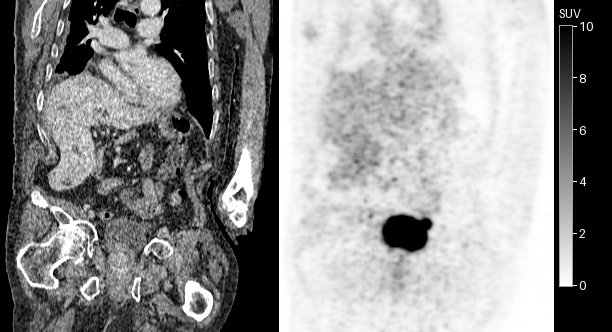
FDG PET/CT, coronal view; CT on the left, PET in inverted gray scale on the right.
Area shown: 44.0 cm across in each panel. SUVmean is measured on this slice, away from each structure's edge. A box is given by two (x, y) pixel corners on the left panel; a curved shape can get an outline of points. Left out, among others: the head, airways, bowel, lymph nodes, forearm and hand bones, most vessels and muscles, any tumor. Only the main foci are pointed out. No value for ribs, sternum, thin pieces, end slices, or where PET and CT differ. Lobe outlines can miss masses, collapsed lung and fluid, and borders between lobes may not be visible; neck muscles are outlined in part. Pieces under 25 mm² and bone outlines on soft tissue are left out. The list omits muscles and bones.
The plane lies in the middle of the trunk.
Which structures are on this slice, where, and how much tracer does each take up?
Bladder, (105, 219)-(144, 250), peak above the display maximum of SUV 10. Liver (45, 75)-(159, 185): mean SUV 3.2. Lower lobe of the right lung: (57, 64)-(81, 70). Middle lobe of the right lung: (60, 51)-(91, 65). Upper lobe of the left lung (156, 0)-(211, 134): mean SUV 0.4, well below the liver. The upper lobe of the right lung is at (65, 0)-(96, 53) and (97, 0)-(117, 12), mean SUV 1.0, well below the liver. Pancreas (114, 129)-(138, 147): mean SUV 2.2, below the liver. The stomach with its contents is at (158, 113)-(188, 138), mean SUV 1.9, below the liver. The heart muscle is at outline (154, 56) (165, 58) (176, 69) (180, 77) (181, 98) (173, 108) (147, 104) (138, 97) (133, 89) (135, 81) (152, 98) (169, 101) (174, 97) (174, 79) (167, 68) (160, 63) (152, 61), mean SUV 1.9, below the liver. Left atrium, (114, 47)-(150, 78), mean SUV 2.7, below the liver. Right atrium (97, 60)-(129, 91): mean SUV 3.0, similar to the liver. The left ventricle is at (135, 60)-(174, 100), mean SUV 2.3, below the liver. Right ventricle at (125, 88)-(140, 102). Aorta (141, 0)-(159, 14): mean SUV 2.3, below the liver. Left iliac or femoral artery: (163, 227)-(167, 232). Right iliac or femoral artery: (83, 204)-(88, 209). The left iliac or femoral vein is at (156, 229)-(165, 237). Right iliac or femoral vein at (87, 210)-(94, 217). Portal or splenic vein at (99, 116)-(105, 123). The pulmonary artery is at (97, 26)-(127, 48) and (138, 19)-(160, 37), mean SUV 2.3, below the liver.
On PET there is increased uptake at (101, 214)-(153, 252), in or next to the bladder (peak above the display maximum of SUV 10).